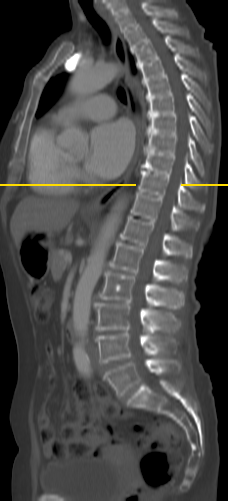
The yellow line on this side view shows where the following axial slice lies.
The line runs through the body of T10.
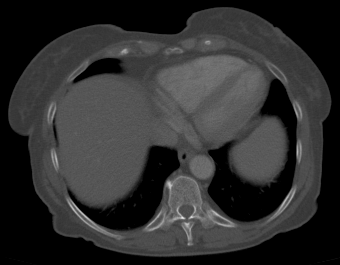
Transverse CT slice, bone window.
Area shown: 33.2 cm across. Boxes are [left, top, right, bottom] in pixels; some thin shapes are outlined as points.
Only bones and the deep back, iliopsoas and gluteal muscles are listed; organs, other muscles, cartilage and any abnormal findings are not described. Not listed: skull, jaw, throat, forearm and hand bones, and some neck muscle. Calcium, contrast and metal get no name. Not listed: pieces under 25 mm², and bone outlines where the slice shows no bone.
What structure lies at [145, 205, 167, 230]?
Right rib 10.
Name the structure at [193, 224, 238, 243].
Left paraspinal muscles.
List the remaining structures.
Right rib 6: [67, 64, 86, 80]
T10: [164, 176, 212, 228]
Right rib 8: [51, 149, 58, 171]
Left rib 10: [203, 203, 234, 226]
Left rib 8: [296, 141, 301, 163]
Left rib 7: [293, 101, 301, 120]
Part of T9: [180, 221, 193, 245]
Right rib 9: outline 67,198 94,224 107,232 123,237 116,239 83,222 71,208
Right rib 7: [48, 103, 55, 123]
Right paraspinal muscles: [142, 226, 184, 245]
Left rib 9: [265, 186, 295, 223]
Left rib 6: [268, 64, 287, 83]